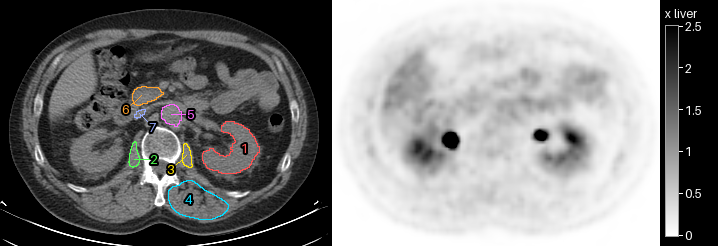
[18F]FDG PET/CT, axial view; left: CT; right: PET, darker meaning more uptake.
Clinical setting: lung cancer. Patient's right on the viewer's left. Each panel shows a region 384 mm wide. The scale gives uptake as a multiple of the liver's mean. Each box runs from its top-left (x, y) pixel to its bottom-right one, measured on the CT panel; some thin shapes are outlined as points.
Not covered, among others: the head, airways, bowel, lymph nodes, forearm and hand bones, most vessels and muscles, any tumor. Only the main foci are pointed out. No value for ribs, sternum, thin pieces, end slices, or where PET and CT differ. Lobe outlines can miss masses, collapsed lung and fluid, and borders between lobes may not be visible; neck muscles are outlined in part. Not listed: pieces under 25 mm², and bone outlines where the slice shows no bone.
Abdominal level.
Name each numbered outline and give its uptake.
1: left kidney, mean uptake 1.4 times the liver's
2: right psoas
3: left psoas
4: left deep back muscles, mean uptake 0.3 times the liver's
5: aorta, mean uptake 0.7 times the liver's
6: pancreas, mean uptake 0.7 times the liver's
7: inferior vena cava
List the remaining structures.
Right kidney: (70, 128) to (122, 173); mean uptake 1.4 times the liver's
Liver: (48, 52) to (96, 120) and (96, 39) to (109, 45); here 1.0 times the whole liver's mean
Stomach: (159, 39) to (188, 55)
Right deep back muscles: (84, 183) to (151, 219); mean uptake 0.4 times the liver's
Vertebrae (parts of two levels): (141, 127) to (180, 184) and (148, 173) to (171, 205); mean uptake 0.6 times the liver's
Right ribs: (34, 102) to (41, 110) and (35, 146) to (42, 162) and (68, 184) to (85, 191)
Left ribs: (291, 105) to (298, 119) and (282, 155) to (289, 169) and (228, 192) to (248, 196)
Increased uptake in or close to the left kidney lies at (202, 130) to (215, 140) and (235, 133) to (245, 143); brightest of these: peak over 2.5 x liver, where the scale ends. On PET there is increased uptake at (83, 143) to (89, 152), (93, 151) to (98, 156) and (110, 132) to (126, 148), in or next to the right kidney (highest among them: peak over 2.5 x liver, where the scale ends).